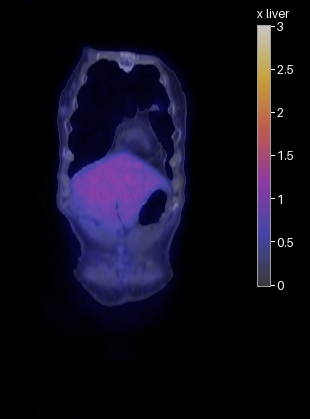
18F-FDG PET/CT, coronal view; PET fused with CT.
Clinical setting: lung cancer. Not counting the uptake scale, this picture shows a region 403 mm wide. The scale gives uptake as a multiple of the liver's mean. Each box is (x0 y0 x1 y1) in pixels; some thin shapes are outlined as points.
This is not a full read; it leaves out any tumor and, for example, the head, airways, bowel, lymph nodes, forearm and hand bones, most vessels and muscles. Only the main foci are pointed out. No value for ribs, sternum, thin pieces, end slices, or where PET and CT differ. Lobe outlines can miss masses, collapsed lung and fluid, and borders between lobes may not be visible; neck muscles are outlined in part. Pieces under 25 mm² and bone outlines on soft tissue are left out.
The plane lies in the front part of the trunk.
Liver, (71 153 165 230), here 0.9 times the whole liver's mean. Right lower lobe: (69 166 77 174). Right middle lobe, (70 113 124 168), mean uptake 0.2 times the liver's. Left upper lobe (129 66 173 155) and (167 166 170 174): mean uptake 0.2 times the liver's. Right upper lobe (78 63 135 112): mean uptake 0.1 times the liver's. Right ventricle at (126 131 143 140). Sternum at (119 53 135 71). The right ribs are at (82 75 85 80) and (73 100 77 108) and (64 122 70 130) and (63 147 69 155). Left ribs: (161 78 165 83) and (170 106 173 112) and (173 128 180 140).